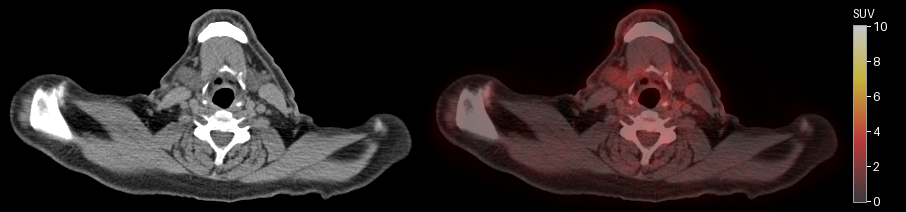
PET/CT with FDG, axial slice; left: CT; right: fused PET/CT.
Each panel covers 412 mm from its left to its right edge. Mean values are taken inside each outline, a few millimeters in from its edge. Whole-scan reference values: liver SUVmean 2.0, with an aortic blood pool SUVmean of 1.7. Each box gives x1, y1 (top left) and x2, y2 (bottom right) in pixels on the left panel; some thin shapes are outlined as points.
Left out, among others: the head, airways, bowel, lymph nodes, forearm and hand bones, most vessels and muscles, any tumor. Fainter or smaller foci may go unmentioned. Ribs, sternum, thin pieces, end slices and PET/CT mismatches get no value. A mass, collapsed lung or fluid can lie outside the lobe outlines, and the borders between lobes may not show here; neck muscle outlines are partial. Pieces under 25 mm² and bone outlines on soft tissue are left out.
Level of the middle cervical spine.
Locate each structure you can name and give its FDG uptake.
Left deep back muscles (part) at x1=230 y1=158 x2=240 y2=166. The right clavicle is at x1=58 y1=87 x2=64 y2=99. Right scapula x1=32 y1=89 x2=74 y2=141: SUVmean about 0.5. The cervical vertebrae (parts of two levels) are at x1=216 y1=110 x2=231 y2=117 and outline 204,116 212,116 218,123 243,118 237,126 239,129 247,127 249,138 230,146 220,165 215,163 218,153 212,144 195,135 198,126 195,121 202,126 208,123.